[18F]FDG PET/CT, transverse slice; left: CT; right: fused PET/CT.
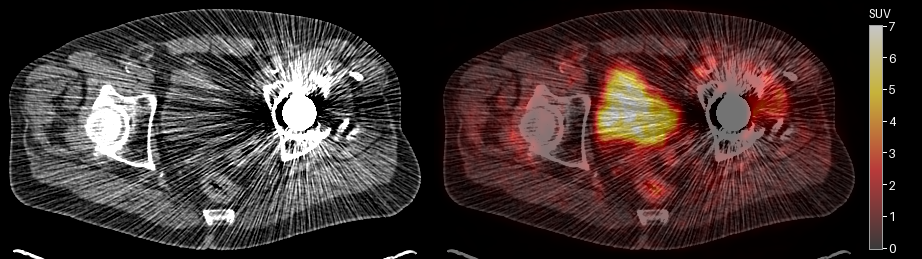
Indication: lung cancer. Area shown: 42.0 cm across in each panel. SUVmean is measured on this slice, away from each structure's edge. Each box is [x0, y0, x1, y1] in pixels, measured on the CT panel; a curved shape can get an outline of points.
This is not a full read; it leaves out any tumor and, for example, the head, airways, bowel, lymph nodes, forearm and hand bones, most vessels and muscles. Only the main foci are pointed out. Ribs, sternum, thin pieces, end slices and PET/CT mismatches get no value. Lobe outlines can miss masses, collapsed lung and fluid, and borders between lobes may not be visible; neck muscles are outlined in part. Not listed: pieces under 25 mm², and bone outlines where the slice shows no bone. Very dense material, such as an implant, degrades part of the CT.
Pelvic level.
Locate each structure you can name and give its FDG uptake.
[{"structure": "urinary bladder", "location": "[165, 67, 217, 133]", "uptake": "peak over SUV 7, where the scale ends"}, {"structure": "left external iliac or femoral artery", "location": "[272, 58, 282, 71]"}, {"structure": "right external iliac or femoral artery", "location": "[126, 61, 139, 73]"}, {"structure": "left external iliac or femoral vein", "location": "[264, 69, 273, 79]"}, {"structure": "right external iliac or femoral vein", "location": "[137, 69, 153, 83]"}, {"structure": "left gluteus maximus", "location": "outline 381,148 390,149 393,165 387,179 379,184 328,197 273,222 254,224 248,219 252,209 292,178 360,160", "uptake": "SUVmean about 0.7"}, {"structure": "right gluteus maximus", "location": "[35, 160, 193, 227]", "uptake": "SUVmean about 0.7"}, {"structure": "right gluteus medius", "location": "[24, 86, 62, 154]", "uptake": "SUVmean about 1.0"}, {"structure": "right gluteus minimus", "location": "[60, 88, 88, 150]", "uptake": "SUVmean about 1.2"}, {"structure": "right iliopsoas", "location": "[84, 58, 139, 94]", "uptake": "SUVmean about 0.8"}, {"structure": "left hip bone", "location": "[261, 69, 328, 162]", "uptake": "SUVmean about 0.5"}, {"structure": "right ilium and acetabulum", "location": "[89, 81, 156, 170]", "uptake": "SUVmean about 0.6"}, {"structure": "coccyx or lowest sacrum", "location": "[203, 209, 234, 224]", "uptake": "SUVmean about 0.7"}, {"structure": "left femur", "location": "[282, 94, 316, 131]", "uptake": "SUVmean about 0.0"}, {"structure": "right femur", "location": "[83, 108, 122, 145]", "uptake": "SUVmean about 0.6"}]
Increased uptake in or close to the urinary bladder lies at [164, 71, 241, 143]; peak over SUV 7, where the scale ends.